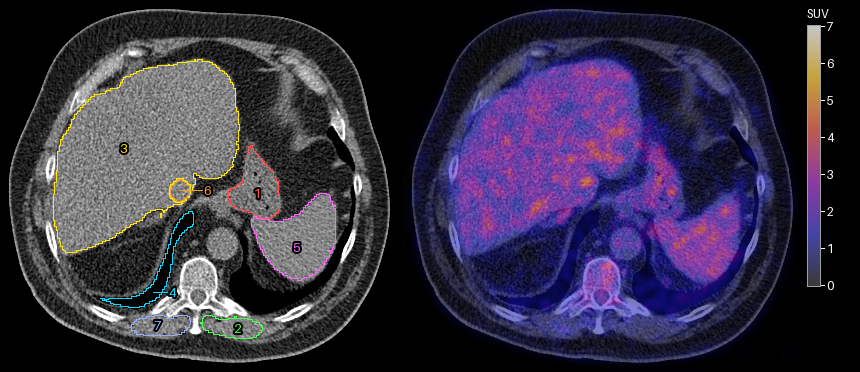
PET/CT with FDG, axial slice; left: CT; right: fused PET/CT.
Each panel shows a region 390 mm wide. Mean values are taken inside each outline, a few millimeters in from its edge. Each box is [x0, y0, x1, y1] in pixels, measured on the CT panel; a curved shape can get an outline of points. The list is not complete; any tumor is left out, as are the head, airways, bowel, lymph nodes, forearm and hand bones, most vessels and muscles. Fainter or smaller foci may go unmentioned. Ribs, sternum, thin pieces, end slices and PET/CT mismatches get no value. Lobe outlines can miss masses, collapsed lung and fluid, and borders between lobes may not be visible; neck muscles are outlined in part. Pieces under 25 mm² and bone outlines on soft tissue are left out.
Lower chest and upper abdomen.
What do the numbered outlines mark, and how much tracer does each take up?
1: stomach, SUVmean about 2.5; in or next to it: peak SUV 4.3 in this picture
2: left deep back muscles, SUVmean about 0.8
3: liver, SUVmean about 2.4
4: right lower lobe
5: spleen, SUVmean about 2.7
6: inferior vena cava, SUVmean about 2.0
7: right deep back muscles, SUVmean about 1.1
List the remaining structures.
Right adrenal gland: [145, 216, 158, 226]
Left lower lobe: outline 350,222 349,235 339,250 338,261 329,278 309,294 269,312 254,312 234,297 230,287 231,275 245,259 253,283 265,290 295,290 313,281 330,263 and [242, 238, 246, 252] and [347, 158, 352, 166]; SUVmean about 1.3
Left upper lobe: [328, 127, 350, 160]
Aorta: [207, 227, 238, 260]; SUVmean about 1.6
Vertebrae (parts of two levels): [167, 258, 230, 317] and [191, 315, 199, 334]; SUVmean about 2.4
Right ribs: [70, 93, 84, 110] and [46, 156, 55, 183] and [46, 224, 58, 261] and [151, 289, 178, 312] and [91, 305, 122, 321]
Left ribs: [331, 121, 344, 141] and [354, 176, 361, 195] and [340, 231, 353, 263] and [221, 298, 246, 314] and [274, 305, 310, 321]